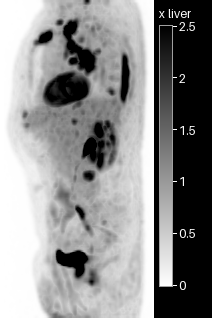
FDG PET maximum intensity projection (MIP), lateral view, front of the body on the left, from the shoulders to the upper thighs; darker means more uptake.
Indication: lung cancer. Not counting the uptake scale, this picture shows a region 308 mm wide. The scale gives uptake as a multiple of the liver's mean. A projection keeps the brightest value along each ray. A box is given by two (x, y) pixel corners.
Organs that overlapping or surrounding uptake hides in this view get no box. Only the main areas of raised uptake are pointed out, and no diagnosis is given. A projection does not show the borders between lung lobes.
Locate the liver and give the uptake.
At (21, 94)-(120, 195); projected value about 1.1 x the liver's mean.
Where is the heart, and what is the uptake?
At (35, 60)-(93, 113); peak above 2.5 times the liver's mean, the top of the scale.
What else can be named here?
Kidney region: (79, 117)-(120, 170); peak above 2.5 times the liver's mean, the top of the scale
Urinary bladder: (54, 249)-(92, 278); peak above 2.5 times the liver's mean, the top of the scale
A focus of increased uptake lies at the level of the chest, at (33, 29)-(53, 45); peak above 2.5 times the liver's mean, the top of the scale. Focal uptake at the level of the chest, at (62, 17)-(79, 35): peak above 2.5 times the liver's mean, the top of the scale. Increased uptake at the level of the chest covers (61, 29)-(99, 70) (peak above 2.5 times the liver's mean, the top of the scale). An area of increased uptake lies at the level of the chest, covering (118, 52)-(129, 103); peak above 2.5 times the liver's mean, the top of the scale. Focal uptake at the level of the abdomen, at (82, 169)-(93, 180): peak above 2.5 times the liver's mean, the top of the scale. A focus of increased uptake lies at the level of the chest, at (55, 19)-(63, 25); peak uptake 2.3 times the liver's mean.
Further increased uptake at (74, 204)-(84, 218) (peak above 2.5 times the liver's mean, the top of the scale) lies outside the named organs, though on this projection it may overlap them.